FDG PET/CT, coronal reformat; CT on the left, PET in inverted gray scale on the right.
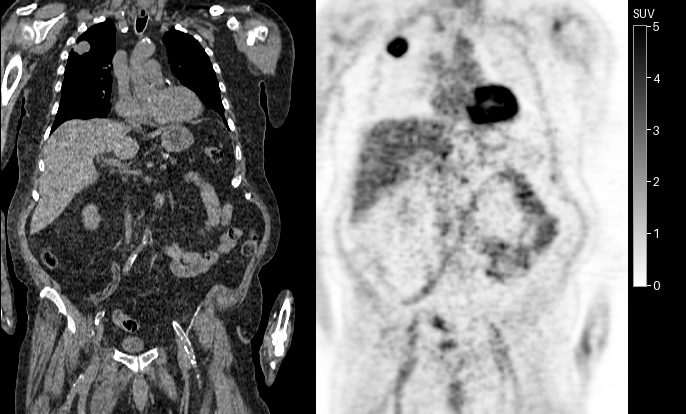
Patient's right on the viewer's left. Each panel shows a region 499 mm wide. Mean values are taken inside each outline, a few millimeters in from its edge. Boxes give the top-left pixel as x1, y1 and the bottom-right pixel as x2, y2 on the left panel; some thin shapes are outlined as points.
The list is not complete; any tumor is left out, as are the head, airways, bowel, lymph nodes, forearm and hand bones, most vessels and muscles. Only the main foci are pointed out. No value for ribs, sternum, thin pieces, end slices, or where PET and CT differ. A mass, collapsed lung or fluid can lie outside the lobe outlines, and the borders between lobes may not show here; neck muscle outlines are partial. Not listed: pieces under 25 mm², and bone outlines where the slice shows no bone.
The plane lies in the middle of the trunk.
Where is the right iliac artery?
Outline 135,249 137,251 135,253 135,258 128,271 125,274 122,274 122,268 124,267 124,264 129,258 129,255 and x1=94 y1=311 x2=104 y2=323.
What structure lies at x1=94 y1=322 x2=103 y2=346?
Right external iliac or femoral vein.
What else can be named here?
Left femoral vein: x1=175 y1=337 x2=187 y2=364; mean SUV 1.9
Lower lobe of the right lung: x1=51 y1=107 x2=107 y2=132; mean SUV 0.5
Portal or splenic vein: x1=102 y1=157 x2=126 y2=168 and x1=160 y1=163 x2=165 y2=169
Left lobe of the thyroid: x1=151 y1=7 x2=154 y2=14
Right iliopsoas muscle: x1=65 y1=300 x2=92 y2=372; mean SUV 1.1
Right gluteus minimus: x1=48 y1=303 x2=55 y2=317
Right lobe of the thyroid: x1=131 y1=7 x2=134 y2=18
Left pubis: x1=139 y1=348 x2=157 y2=370; mean SUV 1.8
Left ribs: x1=175 y1=24 x2=185 y2=31 and x1=194 y1=36 x2=201 y2=40 and x1=205 y1=47 x2=212 y2=55 and x1=213 y1=64 x2=218 y2=72 and x1=218 y1=82 x2=224 y2=91 and x1=222 y1=99 x2=228 y2=108 and x1=228 y1=118 x2=234 y2=130 and x1=236 y1=146 x2=240 y2=158 and x1=232 y1=174 x2=240 y2=186 and x1=246 y1=193 x2=249 y2=198
Aorta: x1=130 y1=41 x2=154 y2=100 and x1=138 y1=225 x2=148 y2=248; mean SUV 2.4
Liver: x1=30 y1=118 x2=138 y2=233 and x1=150 y1=127 x2=164 y2=138; mean SUV 2.8
Left humerus: x1=247 y1=24 x2=266 y2=46; mean SUV 0.8
Right humerus: x1=2 y1=54 x2=20 y2=104 and x1=23 y1=24 x2=33 y2=40; mean SUV 1.1
Bladder: x1=122 y1=337 x2=143 y2=351; SUV up to 4.1 here
Left scapula: x1=227 y1=17 x2=237 y2=29
IVC: x1=124 y1=210 x2=132 y2=244 and x1=126 y1=120 x2=139 y2=128
Pulmonary artery: x1=140 y1=60 x2=160 y2=83; mean SUV 2.8
Left ventricle: x1=147 y1=90 x2=195 y2=117; above the display maximum of SUV 5
Right iliac bone: outline 44,287 54,288 58,294 67,316 71,318 74,324 73,332 68,329 68,318 60,312 57,305 45,295 42,297 39,295; mean SUV 1.6
Right pubis: x1=113 y1=350 x2=137 y2=372; mean SUV 1.7
Right scapula: x1=32 y1=17 x2=59 y2=42 and x1=17 y1=4 x2=35 y2=14; mean SUV 1.1
Right kidney: x1=82 y1=204 x2=99 y2=229
Upper lobe of the right lung: x1=62 y1=19 x2=114 y2=87; mean SUV 0.6
Left clavicle: x1=210 y1=6 x2=222 y2=16; mean SUV 1.0
Upper lobe of the left lung: outline 171,28 193,37 205,52 217,81 219,100 228,128 222,116 204,104 193,85 184,83 174,76 171,70 171,62 168,59 167,47 163,42 164,34; mean SUV 0.6
Middle lobe of the right lung: x1=59 y1=82 x2=111 y2=111; mean SUV 0.5
Right atrium: x1=116 y1=90 x2=147 y2=123; mean SUV 2.5
Right ribs: x1=94 y1=17 x2=104 y2=21 and x1=77 y1=24 x2=85 y2=31 and x1=66 y1=37 x2=73 y2=44 and x1=61 y1=51 x2=67 y2=59 and x1=58 y1=66 x2=62 y2=74 and x1=55 y1=82 x2=60 y2=91 and x1=51 y1=103 x2=57 y2=113 and x1=44 y1=127 x2=50 y2=139 and x1=39 y1=159 x2=43 y2=169 and x1=33 y1=189 x2=37 y2=199
Left external iliac or femoral artery: outline 172,320 175,320 184,334 187,335 195,362 190,361 183,347 183,341 172,325; mean SUV 2.1
Heart muscle: outline 171,84 182,84 195,92 201,101 201,113 198,117 185,123 157,123 152,119 148,109 160,118 185,118 196,110 194,99 182,89 175,89 165,95 157,93 158,88 161,86 170,86; above the display maximum of SUV 5
Stomach with its contents: x1=160 y1=126 x2=192 y2=151; mean SUV 1.4
Left iliopsoas muscle: x1=194 y1=294 x2=213 y2=346; mean SUV 1.2
Pancreas: x1=168 y1=155 x2=176 y2=164
Focal uptake in the right lung field, in or next to the upper lobe of the right lung, at x1=71 y1=37 x2=90 y2=55: peak above the display maximum of SUV 5.
There is increased uptake outside the named organs at x1=203 y1=193 x2=214 y2=198 and x1=120 y1=322 x2=123 y2=327 (highest among them: SUV up to 4.8 here).